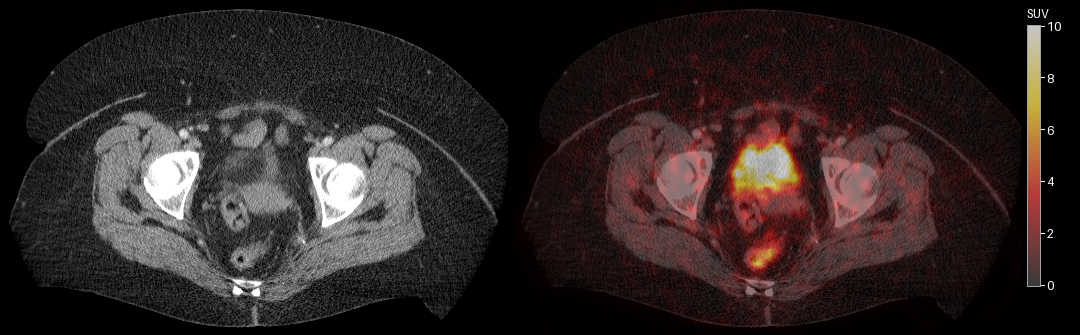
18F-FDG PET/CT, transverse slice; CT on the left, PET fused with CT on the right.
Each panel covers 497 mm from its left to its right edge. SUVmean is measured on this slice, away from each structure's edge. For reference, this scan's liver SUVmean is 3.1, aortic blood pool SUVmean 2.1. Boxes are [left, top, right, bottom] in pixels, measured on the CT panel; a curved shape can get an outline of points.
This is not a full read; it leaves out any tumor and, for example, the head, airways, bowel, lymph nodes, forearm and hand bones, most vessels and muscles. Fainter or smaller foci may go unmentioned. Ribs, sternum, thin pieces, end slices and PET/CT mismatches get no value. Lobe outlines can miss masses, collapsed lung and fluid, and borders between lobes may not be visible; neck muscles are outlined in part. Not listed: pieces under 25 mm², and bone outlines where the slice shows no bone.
Pelvis.
Urinary bladder, [265, 156, 277, 176] and [224, 158, 236, 170], peak over SUV 10, where the scale ends. Left external iliac or femoral artery: [323, 136, 333, 145]. Right external iliac or femoral artery at [180, 129, 187, 137]. The left external iliac or femoral vein is at [309, 141, 322, 155]. Right external iliac or femoral vein at [188, 135, 200, 148]. The left gluteus maximus is at outline 411,223 416,224 419,236 402,251 337,269 299,291 274,291 295,264 332,241 384,232, SUVmean about 0.7. Right gluteus maximus, [98, 216, 222, 291], SUVmean about 0.8. The left gluteus medius is at [363, 175, 408, 229], SUVmean about 1.2. Right gluteus medius [95, 153, 133, 220]: SUVmean about 1.2. Left gluteus minimus outline 380,161 384,161 387,167 381,199 362,217 354,220 355,213 374,188 375,173: SUVmean about 0.9. Right gluteus minimus [128, 166, 156, 208]: SUVmean about 1.2. Left iliopsoas [328, 135, 368, 159]: SUVmean about 0.9. Right iliopsoas [149, 124, 180, 149]: SUVmean about 0.7. Left ilium and acetabulum, [308, 156, 362, 226], SUVmean about 1.6. Right ilium and acetabulum [148, 150, 199, 219]: SUVmean about 1.4. Sacrum: [232, 280, 260, 296]. The left femur is at [326, 162, 365, 202], SUVmean about 1.2. Right femur, [145, 159, 179, 189], SUVmean about 1.1.
Increased uptake in or close to the urinary bladder lies at [218, 137, 285, 192]; peak over SUV 10, where the scale ends.
There is increased uptake outside the named organs at [238, 248, 260, 266] (peak SUV 7.6 in this picture).